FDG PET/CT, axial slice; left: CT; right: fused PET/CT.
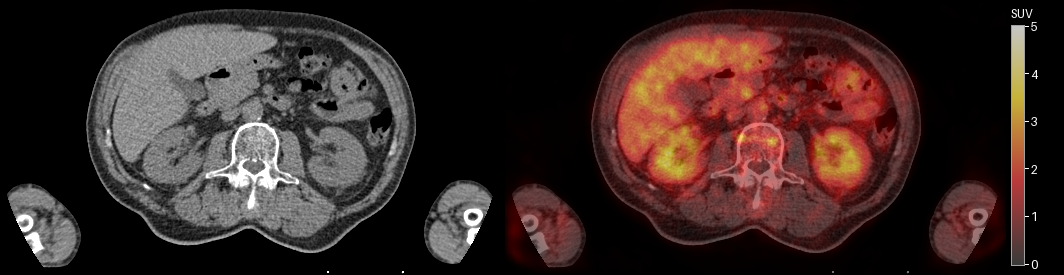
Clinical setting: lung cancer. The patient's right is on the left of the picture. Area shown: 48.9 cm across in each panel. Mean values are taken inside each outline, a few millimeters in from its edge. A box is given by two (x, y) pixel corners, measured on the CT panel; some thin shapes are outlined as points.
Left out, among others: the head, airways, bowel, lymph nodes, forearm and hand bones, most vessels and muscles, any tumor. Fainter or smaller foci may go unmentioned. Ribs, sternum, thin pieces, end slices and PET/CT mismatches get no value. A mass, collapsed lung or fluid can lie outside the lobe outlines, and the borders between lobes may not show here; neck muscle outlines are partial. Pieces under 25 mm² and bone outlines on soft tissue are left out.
Abdomen.
The gallbladder is at (169, 72)-(202, 98), SUVmean about 1.1, below the liver. Left kidney, (308, 127)-(365, 184), SUVmean about 2.6, similar to the liver. Right kidney (143, 127)-(202, 183): SUVmean about 2.9, above the liver. Liver (112, 30)-(276, 161): SUVmean about 2.3. Pancreas (217, 72)-(254, 108): SUVmean about 2.0, similar to the liver. Stomach (222, 53)-(277, 77): SUVmean about 2.2, similar to the liver. The aorta is at (242, 98)-(262, 120), SUVmean about 1.8, below the liver. Inferior vena cava: (222, 107)-(239, 120). The left deep back muscles are at (260, 185)-(325, 232), SUVmean about 0.7. Right deep back muscles (178, 181)-(245, 223): SUVmean about 0.7. Left psoas (282, 132)-(302, 174): SUVmean about 0.6. Right psoas, (206, 133)-(227, 166), SUVmean about 0.9. Vertebrae (parts of two levels) (206, 122)-(297, 188) and (240, 176)-(247, 184) and (260, 178)-(265, 184) and (248, 190)-(253, 206): SUVmean about 1.6.